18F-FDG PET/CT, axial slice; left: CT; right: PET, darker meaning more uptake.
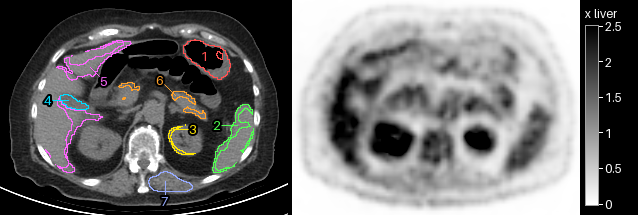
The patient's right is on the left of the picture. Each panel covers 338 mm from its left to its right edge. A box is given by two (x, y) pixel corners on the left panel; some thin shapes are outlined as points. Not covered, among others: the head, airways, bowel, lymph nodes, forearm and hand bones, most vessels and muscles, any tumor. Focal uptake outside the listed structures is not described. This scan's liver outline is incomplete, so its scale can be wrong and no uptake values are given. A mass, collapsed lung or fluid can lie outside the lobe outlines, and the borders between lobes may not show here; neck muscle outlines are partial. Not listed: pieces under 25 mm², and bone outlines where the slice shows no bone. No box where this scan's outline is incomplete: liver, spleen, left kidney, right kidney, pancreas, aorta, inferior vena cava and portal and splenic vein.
Abdomen.
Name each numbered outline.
1: stomach
2: spleen (part)
3: left kidney (part)
4: gallbladder
5: liver (part)
6: pancreas (part)
7: left deep back muscles
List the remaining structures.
Left adrenal gland: (168, 103)-(184, 113)
Right adrenal gland: (118, 116)-(126, 120)
Right deep back muscles: (102, 172)-(137, 194)
Vertebrae (parts of two levels): (127, 130)-(158, 170) and (138, 178)-(147, 192)
Right ribs: (52, 50)-(63, 62) and (39, 79)-(44, 90) and (32, 104)-(35, 117) and (38, 145)-(52, 164) and (82, 179)-(99, 185)
Left ribs: (244, 60)-(251, 72) and (254, 86)-(258, 95) and (255, 112)-(259, 125) and (241, 147)-(251, 160) and (202, 175)-(219, 182)